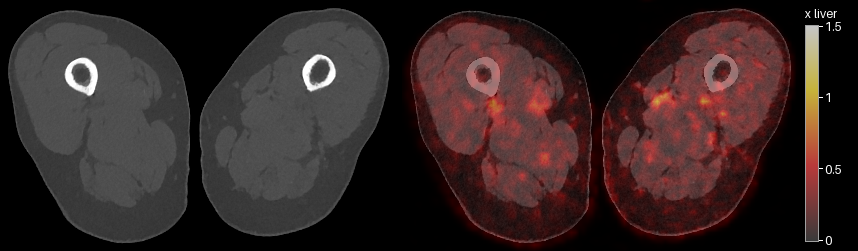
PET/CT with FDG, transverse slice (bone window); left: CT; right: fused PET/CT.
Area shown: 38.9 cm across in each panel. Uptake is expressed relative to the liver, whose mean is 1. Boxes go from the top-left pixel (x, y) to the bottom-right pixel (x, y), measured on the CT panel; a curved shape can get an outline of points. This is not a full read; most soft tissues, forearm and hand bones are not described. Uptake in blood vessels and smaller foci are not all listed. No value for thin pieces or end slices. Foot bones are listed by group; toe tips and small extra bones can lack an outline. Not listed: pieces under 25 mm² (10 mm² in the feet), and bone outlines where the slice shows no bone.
The slice passes through the thighs.
The left femur is at (302, 52) to (337, 90), mean uptake 0.2 times the liver's. Right femur (64, 55) to (98, 94): mean uptake 0.2 times the liver's.